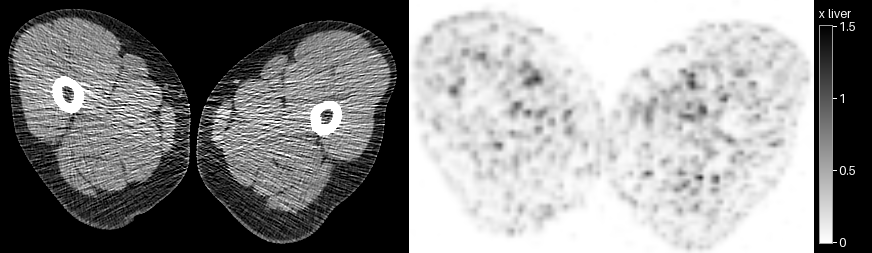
FDG PET/CT, axial slice; CT on the left, PET in inverted gray scale on the right.
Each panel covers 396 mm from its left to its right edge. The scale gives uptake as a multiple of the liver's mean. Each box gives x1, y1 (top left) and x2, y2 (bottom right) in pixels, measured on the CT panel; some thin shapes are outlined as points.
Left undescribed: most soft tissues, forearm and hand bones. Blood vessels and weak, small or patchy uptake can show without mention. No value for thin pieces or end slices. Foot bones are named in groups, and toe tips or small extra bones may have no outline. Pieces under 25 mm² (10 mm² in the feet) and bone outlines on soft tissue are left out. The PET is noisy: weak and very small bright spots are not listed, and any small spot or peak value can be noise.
Thigh level.
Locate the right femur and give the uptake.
At x1=52 y1=75 x2=84 y2=113; mean uptake 0.1 times the liver's.
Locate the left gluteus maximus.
At x1=297 y1=189 x2=307 y2=198.
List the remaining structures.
Left femur: x1=310 y1=100 x2=341 y2=135; mean uptake 0.1 times the liver's